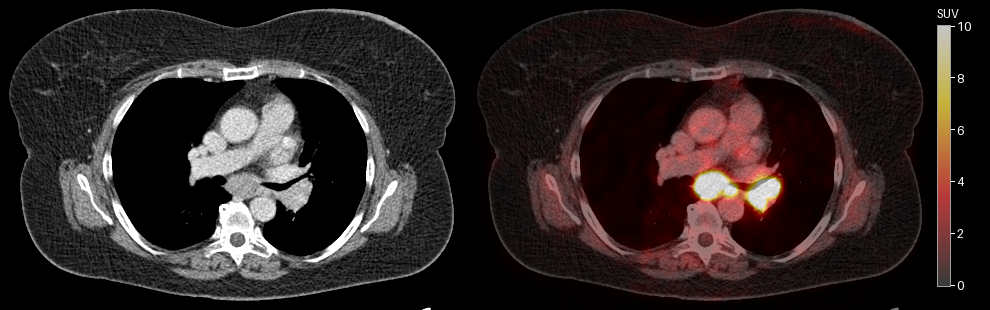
18F-FDG PET/CT, transverse slice; CT on the left, PET fused with CT on the right.
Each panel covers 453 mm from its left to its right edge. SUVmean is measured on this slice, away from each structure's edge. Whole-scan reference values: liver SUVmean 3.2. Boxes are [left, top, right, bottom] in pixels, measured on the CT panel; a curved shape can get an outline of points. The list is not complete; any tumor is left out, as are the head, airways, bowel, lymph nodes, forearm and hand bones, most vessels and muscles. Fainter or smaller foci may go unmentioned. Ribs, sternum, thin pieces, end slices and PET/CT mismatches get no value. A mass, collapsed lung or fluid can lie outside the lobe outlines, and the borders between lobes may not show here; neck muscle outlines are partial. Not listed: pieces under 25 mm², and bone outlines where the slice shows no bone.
The slice passes through the chest.
Lower lobe of the left lung [264, 197, 354, 255]: mean SUV 0.7, well below the liver. Lower lobe of the right lung, [120, 180, 229, 249], mean SUV 0.8, well below the liver. Upper lobe of the left lung, [277, 79, 366, 210], mean SUV 0.6, well below the liver. Upper lobe of the right lung [112, 79, 240, 196]: mean SUV 0.4, well below the liver. Aorta, [220, 108, 257, 141] and [250, 196, 276, 221], mean SUV 2.2, below the liver. The pulmonary artery is at outline 274,103 288,106 293,113 276,144 229,172 201,173 198,170 198,160 251,142 260,129 264,108, mean SUV 2.1, below the liver. Left paraspinal muscles [243, 256, 276, 273]: mean SUV 1.1. The right paraspinal muscles are at [194, 254, 231, 272], mean SUV 1.7. Left scapula at [362, 181, 396, 230]. Right scapula at [78, 175, 111, 222]. Sternum at [224, 67, 256, 80]. Vertebrae (parts of two levels) at [230, 203, 253, 222] and outline 224,205 231,208 225,217 229,226 251,227 254,241 268,251 268,256 249,250 232,253 225,249 206,256 204,248 223,235 221,214 229,210 228,207 221,210 and [232, 254, 242, 262]. Right ribs at [153, 70, 180, 81] and [113, 97, 132, 125] and [104, 154, 111, 179] and outline 113,203 117,203 122,208 143,244 150,250 162,253 152,253 132,238 118,218 and [213, 227, 219, 239]. The left ribs are at [302, 73, 330, 84] and [354, 106, 368, 132] and [366, 159, 373, 187] and outline 358,216 360,219 356,229 336,250 317,261 304,261 322,256 and [255, 229, 278, 254].
An area of increased uptake lies in the chest, left of the midline, next to the lower lobe of the left lung and the upper lobe of the left lung, covering [224, 169, 314, 213]; peak above the display maximum of SUV 10.